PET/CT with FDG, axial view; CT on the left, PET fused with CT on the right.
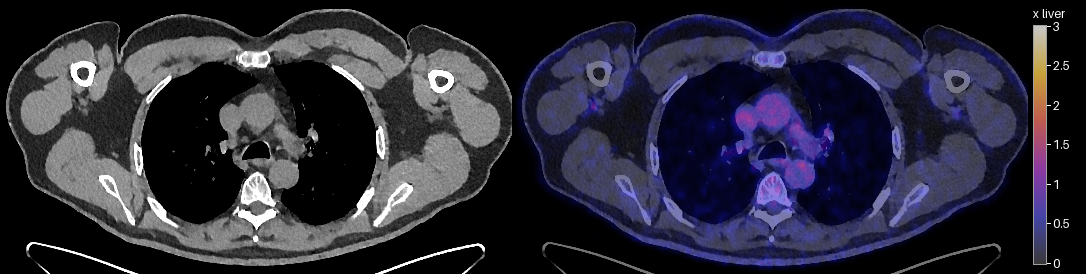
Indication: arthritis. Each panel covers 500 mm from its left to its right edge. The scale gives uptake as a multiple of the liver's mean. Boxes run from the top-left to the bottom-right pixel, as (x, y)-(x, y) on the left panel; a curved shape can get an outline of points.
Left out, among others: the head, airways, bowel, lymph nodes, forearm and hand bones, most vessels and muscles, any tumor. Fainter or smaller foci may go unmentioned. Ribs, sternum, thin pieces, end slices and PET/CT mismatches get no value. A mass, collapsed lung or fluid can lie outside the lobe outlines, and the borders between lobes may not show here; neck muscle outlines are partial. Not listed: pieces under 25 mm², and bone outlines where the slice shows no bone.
Thoracic level.
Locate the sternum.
At (239, 51)-(270, 66).
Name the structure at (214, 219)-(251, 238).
Right deep back muscles, mean uptake 0.3 times the liver's.
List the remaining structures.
Right ribs: (146, 78)-(170, 105) and (134, 144)-(142, 177) and (149, 198)-(180, 228)
Left deep back muscles: (261, 219)-(299, 242); mean uptake 0.4 times the liver's
Right scapula: outline (101, 175) (108, 175) (114, 180) (120, 200) (134, 222) (129, 222) (120, 201) (104, 190) (100, 182)
Left humerus: (428, 69)-(453, 91); mean uptake 0.1 times the liver's
Vertebra: (239, 174)-(274, 205) and (238, 212)-(275, 229); mean uptake 0.8 times the liver's
Aorta: (242, 92)-(275, 128) and (269, 160)-(298, 188); mean uptake 0.9 times the liver's
Left scapula: outline (402, 184) (409, 184) (412, 187) (409, 196) (403, 202) (393, 206) (384, 219) (376, 225) (376, 220) (385, 210) (388, 201); mean uptake 0.5 times the liver's
Right humerus: (70, 60)-(94, 85); mean uptake 0.1 times the liver's
Left ribs: (334, 66)-(364, 92) and (375, 129)-(384, 158) and (354, 189)-(373, 217)
Right upper lobe: (141, 62)-(257, 222); mean uptake 0.2 times the liver's
Left lower lobe: (281, 168)-(366, 223); mean uptake 0.2 times the liver's
Left upper lobe: (275, 60)-(377, 183); mean uptake 0.2 times the liver's
Pulmonary artery: (283, 133)-(296, 151)